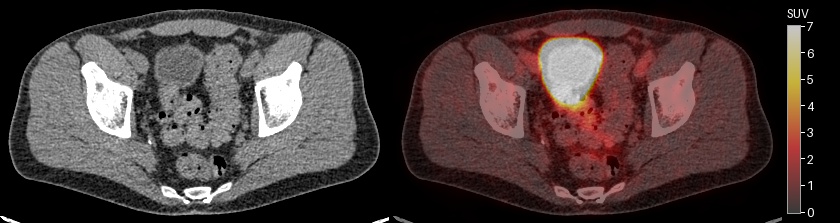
PET/CT with FDG, transverse slice; CT on the left, PET fused with CT on the right.
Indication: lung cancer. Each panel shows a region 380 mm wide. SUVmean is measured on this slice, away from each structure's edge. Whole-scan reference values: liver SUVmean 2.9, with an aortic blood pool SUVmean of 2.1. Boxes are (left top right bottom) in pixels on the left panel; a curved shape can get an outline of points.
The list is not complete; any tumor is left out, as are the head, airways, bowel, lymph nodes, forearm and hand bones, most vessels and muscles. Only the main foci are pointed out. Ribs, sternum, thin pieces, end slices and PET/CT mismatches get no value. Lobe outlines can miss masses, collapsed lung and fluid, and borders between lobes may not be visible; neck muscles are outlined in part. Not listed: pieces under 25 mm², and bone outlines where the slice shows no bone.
Pelvis.
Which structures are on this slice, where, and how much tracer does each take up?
[{"structure": "urinary bladder", "location": "(156 52 199 82)", "uptake": "peak above SUV 7, the top of the scale"}, {"structure": "left external iliac artery", "location": "(251 50 261 61)"}, {"structure": "right external iliac artery", "location": "(125 50 135 59)"}, {"structure": "left external iliac vein", "location": "(240 57 255 78)"}, {"structure": "right external iliac vein", "location": "(133 54 147 73)"}, {"structure": "left gluteus maximus", "location": "outline 351,123 352,150 338,163 283,176 252,192 236,189 240,177 268,157 306,147", "uptake": "SUVmean 0.6"}, {"structure": "right gluteus maximus", "location": "outline 33,123 54,136 68,137 138,165 153,180 161,195 151,198 107,176 46,163 37,156 31,144", "uptake": "SUVmean 0.6"}, {"structure": "left gluteus medius", "location": "(294 54 350 141)", "uptake": "SUVmean 0.6"}, {"structure": "right gluteus medius", "location": "(31 59 73 135)", "uptake": "SUVmean 0.6"}, {"structure": "left gluteus minimus", "location": "outline 314,60 312,73 319,93 318,109 301,129 291,130 302,112 305,87", "uptake": "SUVmean 0.6"}, {"structure": "right gluteus minimus", "location": "(60 59 96 129)", "uptake": "SUVmean 0.7"}, {"structure": "left iliopsoas", "location": "(254 36 306 75)", "uptake": "SUVmean 0.7"}, {"structure": "right iliopsoas", "location": "(82 39 133 84)", "uptake": "SUVmean 0.8"}, {"structure": "left ilium and acetabulum", "location": "(256 62 301 136)", "uptake": "SUVmean 1.1"}, {"structure": "right ilium and acetabulum", "location": "(82 62 132 138)", "uptake": "SUVmean 1.0"}, {"structure": "sacrum", "location": "outline 228,182 229,189 217,192 207,203 203,201 204,198 189,196 184,197 187,200 185,203 178,196 163,195 162,192 162,187 169,187 180,197 184,197 183,191 188,188 207,187 213,193", "uptake": "SUVmean 0.9"}]
Increased uptake in or close to the urinary bladder lies at (146 37 209 107); peak above SUV 7, the top of the scale.